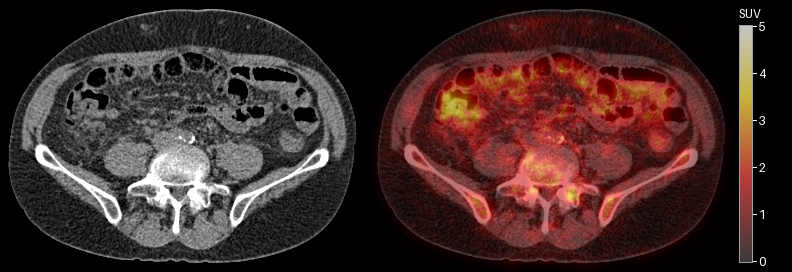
PET/CT with FDG, axial view; left: CT; right: fused PET/CT.
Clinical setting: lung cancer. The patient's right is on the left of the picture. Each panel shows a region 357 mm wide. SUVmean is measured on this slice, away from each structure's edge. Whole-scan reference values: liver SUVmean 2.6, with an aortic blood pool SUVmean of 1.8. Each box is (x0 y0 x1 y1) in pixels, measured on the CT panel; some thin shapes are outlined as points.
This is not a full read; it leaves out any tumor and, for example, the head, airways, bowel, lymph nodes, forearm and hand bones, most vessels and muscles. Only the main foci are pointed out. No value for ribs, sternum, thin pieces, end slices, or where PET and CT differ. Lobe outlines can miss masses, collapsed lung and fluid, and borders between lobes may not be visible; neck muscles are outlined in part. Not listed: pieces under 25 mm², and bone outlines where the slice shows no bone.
Lower abdomen, at the iliac crests.
Anatomy and uptake:
- Left common iliac artery: (183 131 194 143)
- Right common iliac artery: (169 127 183 140)
- Right common iliac vein: (156 138 165 144)
- Left deep back muscles: (184 210 228 247); SUVmean 0.9
- Right deep back muscles: (123 205 171 244); SUVmean 0.9
- Left gluteus medius: outline 306,171 314,173 302,186 250,212 250,205 258,196; SUVmean 0.7
- Right gluteus medius: outline 50,171 65,174 88,191 98,202 100,209 93,209 74,193 59,186; SUVmean 0.9
- Left psoas: (216 142 260 177); SUVmean 1.0
- Left iliacus: (244 173 274 189)
- Right psoas: (104 142 148 175); SUVmean 1.2
- Right iliacus: outline 66,164 77,165 92,171 100,176 108,187 104,189 90,183 70,170
- Left ilium: outline 318,148 328,151 325,164 306,170 253,198 242,220 232,226 230,210 236,196 257,190 291,173; SUVmean 2.0
- Right ilium: outline 38,144 45,145 64,167 111,194 119,205 120,220 110,223 104,208 82,184 60,170 39,163 35,157; SUVmean 1.8
- Vertebrae (parts of two levels): (127 153 228 206) and (160 196 166 206) and (190 196 200 212) and (169 196 182 232); SUVmean 2.1